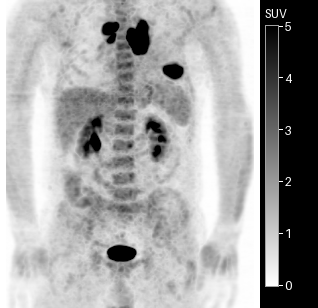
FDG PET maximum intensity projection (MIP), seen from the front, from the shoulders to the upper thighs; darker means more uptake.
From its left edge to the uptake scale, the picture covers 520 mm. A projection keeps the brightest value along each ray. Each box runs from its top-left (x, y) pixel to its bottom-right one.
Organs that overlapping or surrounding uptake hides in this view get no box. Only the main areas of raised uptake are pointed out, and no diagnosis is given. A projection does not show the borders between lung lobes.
[{"structure": "spleen", "location": "(140, 74) to (190, 128)", "uptake": "projected value about SUV 2.0"}, {"structure": "liver", "location": "(54, 87) to (132, 150)", "uptake": "projected value about SUV 2.3"}, {"structure": "left kidney", "location": "(140, 110) to (171, 165)", "uptake": "peak above SUV 5, the top of the scale"}, {"structure": "right kidney", "location": "(73, 106) to (108, 167)", "uptake": "peak above SUV 5, the top of the scale"}, {"structure": "urinary bladder", "location": "(105, 244) to (138, 267)", "uptake": "peak above SUV 5, the top of the scale"}]
An area of increased uptake lies in the chest, left of the midline, covering (125, 19) to (150, 56); peak above SUV 5, the top of the scale. There is a focus of increased uptake in the chest, left of the midline (peak above SUV 5, the top of the scale), at (161, 62) to (183, 80). Focal uptake in the chest, right of the midline, at (100, 20) to (119, 44): peak above SUV 5, the top of the scale.